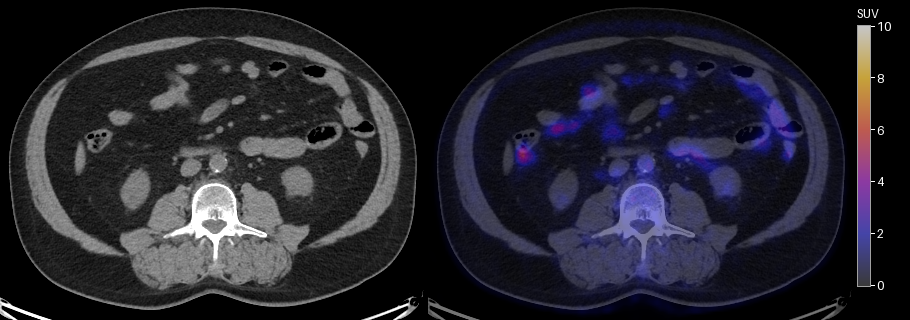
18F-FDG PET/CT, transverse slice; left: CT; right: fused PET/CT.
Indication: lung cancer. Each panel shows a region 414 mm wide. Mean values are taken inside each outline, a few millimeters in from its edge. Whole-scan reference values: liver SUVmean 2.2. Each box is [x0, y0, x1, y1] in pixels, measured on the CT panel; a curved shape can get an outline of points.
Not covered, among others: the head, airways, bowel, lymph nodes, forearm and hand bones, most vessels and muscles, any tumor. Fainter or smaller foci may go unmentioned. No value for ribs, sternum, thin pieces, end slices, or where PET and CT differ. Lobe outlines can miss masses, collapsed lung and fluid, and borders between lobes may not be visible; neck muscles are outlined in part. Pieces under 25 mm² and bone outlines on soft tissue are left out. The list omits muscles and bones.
Abdomen.
Anatomy and uptake:
- Left kidney: [281, 166, 314, 196]
- Right kidney: [120, 168, 149, 210]
- Liver: [73, 142, 85, 174]
- Aorta: [209, 154, 226, 171]; SUVmean 1.9, similar to the liver
- Inferior vena cava: [181, 159, 200, 176]; SUVmean 1.2, below the liver